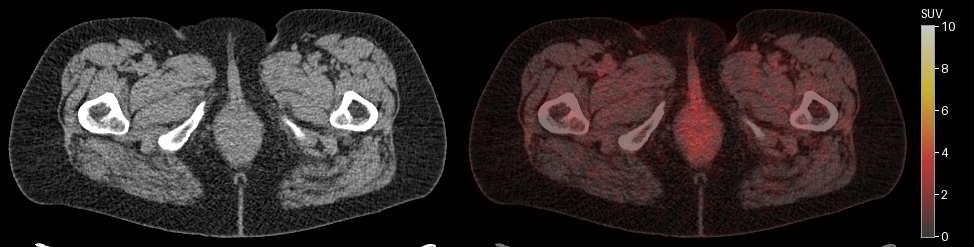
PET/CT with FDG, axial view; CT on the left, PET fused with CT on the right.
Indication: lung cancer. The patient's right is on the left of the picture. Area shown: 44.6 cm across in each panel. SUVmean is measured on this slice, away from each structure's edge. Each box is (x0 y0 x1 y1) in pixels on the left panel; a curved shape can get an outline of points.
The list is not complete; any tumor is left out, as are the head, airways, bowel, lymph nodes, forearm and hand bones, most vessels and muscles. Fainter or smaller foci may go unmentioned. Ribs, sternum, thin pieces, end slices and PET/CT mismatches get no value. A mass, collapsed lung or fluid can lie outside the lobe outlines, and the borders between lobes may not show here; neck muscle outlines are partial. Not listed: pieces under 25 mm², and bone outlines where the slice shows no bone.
The slice passes through the pelvis.
Outlined structures:
- Left gluteus maximus: (284 142 388 205); SUVmean about 0.7
- Right gluteus maximus: (75 140 199 202); SUVmean about 0.6
- Right iliopsoas: (117 86 122 93)
- Left inferior pubic (ischiopubic) ramus and ischium: (284 119 303 138)
- Right inferior pubic (ischiopubic) ramus and ischium: outline 201,102 202,116 182,145 176,150 161,147 158,144 161,135 190,119; SUVmean about 1.0
- Left femur: (330 91 377 130); SUVmean about 0.9
- Right femur: (78 92 127 134); SUVmean about 1.1